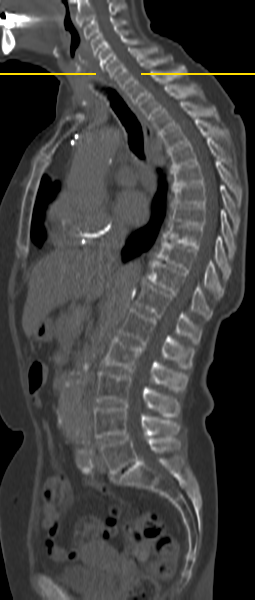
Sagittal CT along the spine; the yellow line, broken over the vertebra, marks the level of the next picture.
The line runs through the body of C7.
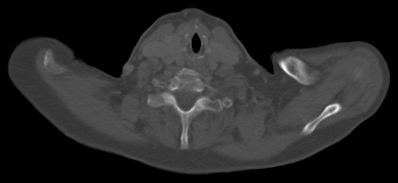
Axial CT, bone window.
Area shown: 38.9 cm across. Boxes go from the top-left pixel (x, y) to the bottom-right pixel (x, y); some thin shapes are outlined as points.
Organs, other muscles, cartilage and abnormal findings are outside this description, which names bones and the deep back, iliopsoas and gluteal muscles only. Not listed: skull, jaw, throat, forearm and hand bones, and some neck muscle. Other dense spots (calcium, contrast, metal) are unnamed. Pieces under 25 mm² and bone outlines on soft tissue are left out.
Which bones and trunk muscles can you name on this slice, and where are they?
| Structure | Location |
|---|---|
| C7 | (152, 68) to (215, 91) |
| part of T1 | outline (161, 94) (171, 94) (182, 111) (189, 111) (201, 97) (220, 100) (221, 110) (204, 108) (195, 114) (187, 123) (187, 147) (182, 148) (181, 115) (172, 104) (157, 107) (148, 104) (150, 95) |
| left rib 1 | (222, 98) to (231, 107) |
| left clavicle | (278, 57) to (318, 83) |
| right clavicle | (44, 53) to (64, 71) |
| left humerus | (346, 64) to (363, 82) |
| left scapula | outline (331, 103) (339, 103) (342, 108) (321, 120) (309, 133) (303, 134) (304, 127) (326, 105) |
| left paraspinal muscles | (192, 115) to (218, 144) |
| right paraspinal muscles | (148, 108) to (177, 139) |